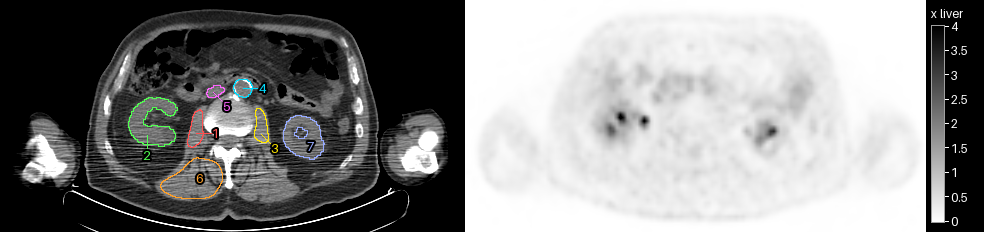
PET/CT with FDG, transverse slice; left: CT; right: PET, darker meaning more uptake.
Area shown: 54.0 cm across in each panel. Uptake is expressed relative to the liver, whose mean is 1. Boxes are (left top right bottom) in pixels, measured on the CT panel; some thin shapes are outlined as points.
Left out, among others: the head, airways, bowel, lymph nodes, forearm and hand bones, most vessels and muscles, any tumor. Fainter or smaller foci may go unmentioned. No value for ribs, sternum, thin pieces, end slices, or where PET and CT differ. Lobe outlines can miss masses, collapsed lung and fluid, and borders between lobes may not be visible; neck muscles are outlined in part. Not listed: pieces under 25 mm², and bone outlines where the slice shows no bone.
Abdominal level.
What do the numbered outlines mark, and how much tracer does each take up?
1: right psoas muscle, about 0.5 x liver
2: right kidney, about 1.2 x liver
3: left psoas muscle, about 0.4 x liver
4: aorta, about 0.9 x liver
5: IVC
6: right paraspinal muscles, about 0.4 x liver
7: left kidney, about 0.9 x liver
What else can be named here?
Left paraspinal muscles: (234 155 293 200); about 0.3 x liver
Right humerus: (30 135 65 177); about 0.2 x liver
Vertebra: (205 117 249 135) and outline 216,148 223,148 227,151 234,148 239,152 239,155 234,157 230,163 229,177 232,184 229,188 225,185 227,179 225,163 220,156 215,155
Right rib: (105 141 111 154)
Left ribs: (356 101 362 113) and (356 124 362 136) and (342 156 351 166)
On PET there is increased uptake at (301 127 311 136), in or next to the left kidney (up to 3.4 x liver). On PET there is increased uptake at (142 124 150 135), (151 111 160 123) and (175 116 183 125), in or next to the right kidney (brightest of these: peak above the display maximum of 4 x liver).